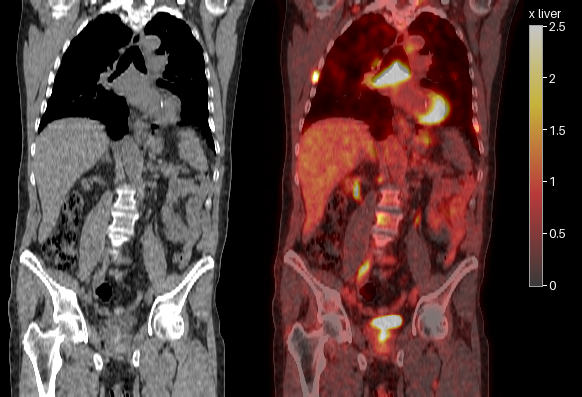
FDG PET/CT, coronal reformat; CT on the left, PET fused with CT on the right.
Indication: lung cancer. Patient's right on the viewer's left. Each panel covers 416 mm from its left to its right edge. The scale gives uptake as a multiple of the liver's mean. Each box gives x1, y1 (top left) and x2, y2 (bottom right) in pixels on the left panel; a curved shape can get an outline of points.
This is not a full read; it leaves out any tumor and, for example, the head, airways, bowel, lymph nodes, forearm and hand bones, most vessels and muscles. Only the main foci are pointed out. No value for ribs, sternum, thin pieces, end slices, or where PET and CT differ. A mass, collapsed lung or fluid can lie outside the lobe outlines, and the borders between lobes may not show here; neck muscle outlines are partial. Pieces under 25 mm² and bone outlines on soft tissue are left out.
The plane lies in the middle of the trunk.
Anatomy and uptake:
- Left adrenal gland: x1=147 y1=159 x2=156 y2=174
- Right adrenal gland: x1=100 y1=150 x2=110 y2=162
- Urinary bladder: x1=107 y1=316 x2=136 y2=327; peak above 2.5 times the liver's mean, the top of the scale
- Right kidney: x1=81 y1=178 x2=89 y2=190
- Liver: x1=35 y1=119 x2=109 y2=243; here 1.0 times the whole liver's mean
- Left lower lobe: x1=181 y1=106 x2=214 y2=149 and x1=152 y1=125 x2=155 y2=127; mean uptake 0.4 times the liver's
- Right lower lobe: x1=39 y1=41 x2=128 y2=140; mean uptake 0.4 times the liver's
- Left upper lobe: x1=144 y1=13 x2=206 y2=105; mean uptake 0.4 times the liver's
- Right upper lobe: x1=74 y1=13 x2=131 y2=62; mean uptake 0.5 times the liver's
- Pancreas: x1=159 y1=166 x2=179 y2=177; mean uptake 0.5 times the liver's
- Spleen: x1=179 y1=128 x2=208 y2=171
- Stomach: x1=147 y1=138 x2=162 y2=152
- Myocardium: x1=152 y1=94 x2=180 y2=124; peak above 2.5 times the liver's mean, the top of the scale
- Left atrium: x1=123 y1=84 x2=159 y2=112; mean uptake 0.8 times the liver's
- Left ventricle: x1=155 y1=100 x2=168 y2=115
- Aorta: x1=122 y1=138 x2=143 y2=199 and x1=143 y1=34 x2=159 y2=49; mean uptake 0.8 times the liver's
- Left common iliac artery: x1=124 y1=256 x2=131 y2=262
- Left iliac artery: x1=148 y1=288 x2=152 y2=293
- Right iliac artery: x1=93 y1=259 x2=107 y2=277 and x1=80 y1=288 x2=84 y2=296
- Left common iliac vein: x1=113 y1=256 x2=124 y2=265
- Left iliac vein: x1=144 y1=291 x2=151 y2=302
- Right iliac vein: x1=85 y1=294 x2=91 y2=305
- Right common iliac vein: x1=100 y1=250 x2=107 y2=262
- Pulmonary artery: x1=148 y1=59 x2=160 y2=71; mean uptake 0.7 times the liver's
- Left gluteus medius: x1=199 y1=275 x2=210 y2=308; mean uptake 0.2 times the liver's
- Right gluteus medius: x1=17 y1=266 x2=39 y2=330; mean uptake 0.3 times the liver's
- Left gluteus minimus: x1=189 y1=278 x2=203 y2=315; mean uptake 0.2 times the liver's
- Right gluteus minimus: x1=33 y1=275 x2=52 y2=324; mean uptake 0.5 times the liver's
- Left iliopsoas: outline 146,228 149,228 152,237 155,238 156,243 159,244 162,250 166,275 184,275 190,269 189,274 186,275 181,283 177,283 173,290 170,290 169,293 162,293 161,296 157,296 153,290 144,262 143,241 and x1=177 y1=328 x2=192 y2=362; mean uptake 0.3 times the liver's
- Right psoas: outline 106,191 110,194 110,221 107,225 104,246 91,274 85,280 79,281 77,290 74,293 73,290 67,290 66,287 62,287 61,283 57,283 56,280 49,277 45,269 63,272 64,275 71,275 72,278 78,277 78,256 83,225 89,213 92,212 98,200; mean uptake 0.4 times the liver's
- Left ilium and acetabulum: outline 204,256 211,256 212,268 207,268 206,271 202,271 195,278 184,297 180,312 164,312 163,315 156,319 151,328 151,333 149,333 149,316 157,297 162,297 163,294 170,294 171,291 178,288 179,284 185,280; mean uptake 0.4 times the liver's
- Left inferior pubic (ischiopubic) ramus: x1=133 y1=350 x2=139 y2=365
- Right ilium and acetabulum: outline 24,250 28,250 31,256 35,256 42,271 49,275 56,284 61,284 62,288 67,288 68,291 72,291 74,294 85,322 85,330 87,331 85,343 84,340 74,340 77,328 70,321 54,321 53,300 46,284 38,274 31,271 28,265 23,265 20,262; mean uptake 0.4 times the liver's
- Right inferior pubic (ischiopubic) ramus and ischium: x1=93 y1=353 x2=102 y2=368
- Left clavicle: x1=177 y1=0 x2=184 y2=2
- Right clavicle: x1=91 y1=0 x2=95 y2=2
- Left femur: x1=154 y1=309 x2=183 y2=340; mean uptake 0.2 times the liver's
- Right femur: x1=23 y1=319 x2=77 y2=396; mean uptake 0.2 times the liver's
- Left humerus: x1=206 y1=0 x2=227 y2=15; mean uptake 0.2 times the liver's
- Right humerus: x1=48 y1=0 x2=74 y2=12; mean uptake 0.1 times the liver's
- Right scapula: x1=53 y1=9 x2=66 y2=18
- Vertebrae (parts of six levels): x1=123 y1=0 x2=132 y2=2 and x1=147 y1=0 x2=151 y2=2 and x1=116 y1=0 x2=150 y2=21 and x1=130 y1=19 x2=143 y2=27 and x1=114 y1=191 x2=134 y2=208 and x1=110 y1=213 x2=132 y2=233 and x1=109 y1=234 x2=126 y2=246; mean uptake 1.0 times the liver's
- Right ribs: x1=101 y1=0 x2=118 y2=12 and x1=122 y1=16 x2=126 y2=21 and x1=77 y1=22 x2=86 y2=33 and x1=63 y1=41 x2=69 y2=52 and x1=54 y1=59 x2=59 y2=68 and x1=49 y1=72 x2=52 y2=83 and x1=46 y1=88 x2=51 y2=96 and x1=41 y1=103 x2=45 y2=112 and x1=35 y1=119 x2=39 y2=130 and x1=31 y1=144 x2=34 y2=155 and x1=31 y1=172 x2=33 y2=183
- Left ribs: x1=153 y1=6 x2=181 y2=18 and x1=192 y1=31 x2=198 y2=40 and x1=204 y1=53 x2=207 y2=62 and x1=205 y1=69 x2=208 y2=77 and x1=208 y1=88 x2=212 y2=96 and x1=208 y1=103 x2=212 y2=112 and x1=209 y1=119 x2=214 y2=130 and x1=215 y1=141 x2=219 y2=152 and x1=214 y1=172 x2=217 y2=180
On PET there is increased uptake at x1=108 y1=316 x2=137 y2=340, in or next to the urinary bladder (peak above 2.5 times the liver's mean, the top of the scale). Increased uptake in or close to the right kidney lies at x1=90 y1=184 x2=93 y2=196; peak above 2.5 times the liver's mean, the top of the scale.
An area of increased uptake lies in the chest, near the midline, covering x1=103 y1=59 x2=146 y2=87; peak above 2.5 times the liver's mean, the top of the scale. A focus of increased uptake lies at the edge of a right rib, at x1=48 y1=72 x2=55 y2=80; peak above 2.5 times the liver's mean, the top of the scale. A focus of increased uptake lies at the edge of the right iliac artery, at x1=96 y1=266 x2=102 y2=271; peak above 2.5 times the liver's mean, the top of the scale. A focus of increased uptake lies in the right lung field, in or next to the right upper lobe, at x1=109 y1=59 x2=114 y2=65; peak uptake 1.5 times the liver's mean.